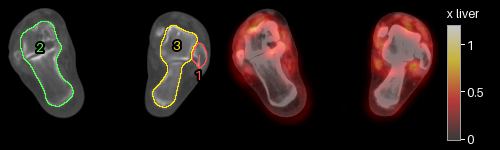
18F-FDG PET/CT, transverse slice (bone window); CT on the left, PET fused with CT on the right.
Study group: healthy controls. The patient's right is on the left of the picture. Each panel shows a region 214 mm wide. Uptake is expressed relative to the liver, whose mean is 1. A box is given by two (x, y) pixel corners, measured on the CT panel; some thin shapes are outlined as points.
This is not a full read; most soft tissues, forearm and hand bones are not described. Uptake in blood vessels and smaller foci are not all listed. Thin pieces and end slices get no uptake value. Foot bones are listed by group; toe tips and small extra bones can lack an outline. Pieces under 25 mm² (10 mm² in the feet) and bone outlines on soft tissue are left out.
The slice passes through the ankles or feet.
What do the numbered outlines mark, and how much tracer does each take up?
1: left fibula, mean uptake 0.1 times the liver's
2: right tarsal bones, mean uptake 0.1 times the liver's
3: left tarsal bones, mean uptake 0.1 times the liver's
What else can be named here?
Right fibula: (14, 49)-(22, 63)
Left tibia: (156, 27)-(165, 37)